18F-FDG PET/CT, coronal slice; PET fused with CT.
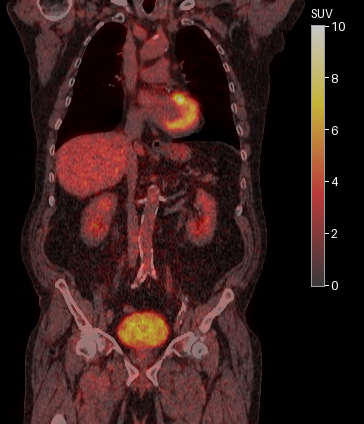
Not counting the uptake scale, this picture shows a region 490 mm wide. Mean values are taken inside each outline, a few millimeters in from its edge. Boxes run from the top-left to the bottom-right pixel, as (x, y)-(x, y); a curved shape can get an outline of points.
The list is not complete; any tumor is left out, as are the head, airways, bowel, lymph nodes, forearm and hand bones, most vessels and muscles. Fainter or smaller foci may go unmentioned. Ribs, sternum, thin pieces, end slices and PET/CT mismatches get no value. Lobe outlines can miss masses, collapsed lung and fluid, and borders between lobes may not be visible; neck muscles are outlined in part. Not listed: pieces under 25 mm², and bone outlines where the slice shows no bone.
The plane lies in the middle of the trunk.
On this slice:
- Left adrenal gland: (173, 180)-(178, 187)
- Urinary bladder: (117, 315)-(167, 350); peak SUV 7.4 in this picture
- Left kidney: (186, 189)-(216, 245); SUVmean about 2.3
- Right kidney: (81, 193)-(116, 245); SUVmean about 2.3
- Liver: (55, 133)-(127, 196) and (134, 143)-(144, 155); SUVmean about 3.0
- Left lower lobe: (179, 92)-(238, 147); SUVmean about 0.2
- Right lower lobe: (55, 99)-(121, 149); SUVmean about 0.3
- Right middle lobe: (69, 68)-(122, 106); SUVmean about 0.4
- Left upper lobe: (175, 26)-(227, 102); SUVmean about 0.4
- Right upper lobe: (79, 23)-(125, 70); SUVmean about 0.4
- Pancreas: (198, 173)-(216, 183); SUVmean about 1.4
- Stomach: (161, 143)-(190, 162); SUVmean about 2.0
- Left thyroid lobe: (150, 0)-(167, 20); SUVmean about 1.3
- Right thyroid lobe: (133, 0)-(149, 18)
- Myocardium: outline (178, 92) (185, 92) (196, 101) (199, 107) (200, 121) (198, 127) (188, 136) (173, 138) (165, 134) (162, 128) (170, 131) (180, 131) (188, 128) (192, 119) (189, 105) (183, 100) (175, 98); SUVmean about 3.7
- Left atrium: (140, 92)-(174, 127); SUVmean about 1.9
- Right atrium: (126, 105)-(143, 125); SUVmean about 1.3
- Left ventricle: (164, 99)-(191, 130); SUVmean about 4.5
- Aorta: (138, 184)-(160, 269) and (140, 38)-(167, 61); SUVmean about 2.0
- Left iliac artery: (177, 295)-(187, 324)
- Left common iliac artery: (148, 268)-(154, 277)
- Right common iliac artery: (131, 270)-(147, 288)
- Right iliac artery: (106, 310)-(111, 314)
- Left external iliac or femoral vein: (173, 321)-(178, 333)
- Right iliac vein: (106, 315)-(113, 324)
- Inferior vena cava: (124, 118)-(143, 265); SUVmean about 1.7
- Portal and splenic vein: (192, 171)-(199, 175)
- Pulmonary artery: (140, 58)-(167, 82); SUVmean about 1.9
- Left gluteus minimus: (219, 319)-(225, 329) and (225, 304)-(229, 310)
- Right gluteus minimus: (55, 295)-(68, 325); SUVmean about 1.0
- Left iliopsoas: outline (216, 293) (221, 295) (221, 301) (214, 309) (205, 313) (197, 326) (197, 333) (193, 329) (183, 331) (181, 326) (188, 311) (203, 304) (210, 296) and (203, 345)-(218, 374); SUVmean about 1.2
- Right iliopsoas: (72, 291)-(104, 327) and (65, 355)-(81, 376); SUVmean about 1.1
- Left acetabulum and pubic bone: outline (186, 332) (191, 332) (194, 338) (190, 345) (190, 352) (181, 355) (173, 354) (172, 352) (165, 355) (155, 373) (157, 385) (153, 384) (145, 374) (145, 370) (158, 361) (172, 340); SUVmean about 1.5
- Left ilium: outline (224, 289) (230, 289) (233, 295) (231, 301) (226, 304) (221, 312) (214, 315) (207, 329) (201, 331) (200, 326) (203, 319) (210, 311) (218, 307) (222, 301); SUVmean about 1.5
- Right ilium, acetabulum and superior pubic ramus: outline (60, 278) (66, 283) (69, 294) (88, 324) (92, 328) (99, 328) (102, 332) (111, 336) (122, 354) (118, 352) (109, 352) (108, 354) (98, 352) (97, 347) (91, 340) (82, 337) (81, 330) (73, 313) (68, 309) (64, 296) (55, 286) (56, 281); SUVmean about 1.5
- Right pubic bone: (124, 358)-(138, 384)
- Left clavicle: (180, 0)-(193, 8); SUVmean about 0.9
- Right clavicle: (111, 0)-(125, 5)
- Left femur: (191, 340)-(207, 357)
- Right femur: (76, 336)-(96, 359) and (51, 413)-(65, 423); SUVmean about 1.1
- Right humerus: (37, 0)-(71, 22); SUVmean about 0.7
- Right ribs: (112, 13)-(123, 22) and (97, 23)-(102, 29) and (84, 36)-(90, 44) and (75, 58)-(80, 67) and (68, 79)-(74, 87) and (65, 98)-(69, 106) and (55, 120)-(61, 128) and (49, 144)-(54, 155) and (49, 173)-(52, 181) and (49, 197)-(52, 203)
- Left ribs: (181, 19)-(193, 25) and (205, 30)-(209, 37) and (216, 45)-(223, 53) and (222, 64)-(228, 70) and (229, 83)-(233, 91) and (231, 103)-(235, 113) and (236, 126)-(241, 134) and (241, 150)-(245, 160) and (241, 178)-(244, 188) and (236, 206)-(241, 215)
Increased uptake in or close to the right kidney lies at (93, 223)-(97, 228); peak SUV 4.8 in this picture.